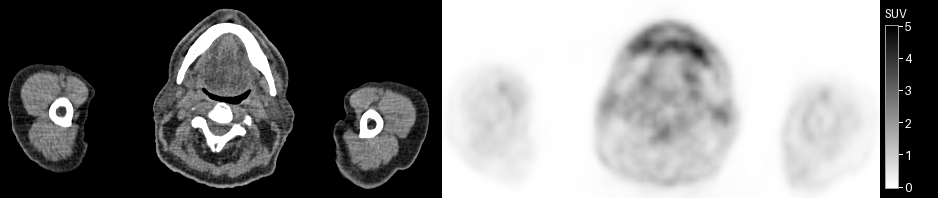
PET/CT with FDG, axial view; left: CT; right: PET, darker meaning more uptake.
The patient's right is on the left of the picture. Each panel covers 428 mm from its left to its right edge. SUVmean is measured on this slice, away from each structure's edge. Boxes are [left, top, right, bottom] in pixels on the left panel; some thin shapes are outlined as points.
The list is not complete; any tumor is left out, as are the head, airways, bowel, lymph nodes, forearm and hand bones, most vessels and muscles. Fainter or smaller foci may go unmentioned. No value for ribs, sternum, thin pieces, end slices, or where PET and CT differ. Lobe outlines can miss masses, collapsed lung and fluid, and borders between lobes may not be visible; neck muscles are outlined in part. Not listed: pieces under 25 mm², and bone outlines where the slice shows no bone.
Level of the upper cervical spine.
Anatomy and uptake:
Left humerus: [360, 109, 383, 137]; SUVmean 0.8
Right humerus: [49, 97, 72, 126]; SUVmean 0.8
Cervical vertebrae (parts of two levels): [210, 103, 231, 122] and [244, 115, 249, 123] and [192, 117, 203, 126] and outline 203,121 209,133 215,137 228,134 235,124 242,127 245,133 235,134 223,143 219,151 214,151 207,142 203,129 197,126
There is a focus of increased uptake at the level of the upper neck, over 4 cm in front of the spine (peak SUV 4.7 in this picture), at [220, 41, 262, 59]. Focal uptake at the level of the upper neck, over 4 cm in front of the spine, at [198, 39, 209, 47]: peak SUV 3.8 in this picture.